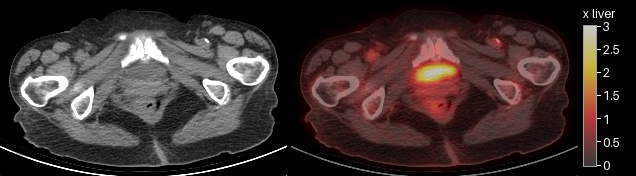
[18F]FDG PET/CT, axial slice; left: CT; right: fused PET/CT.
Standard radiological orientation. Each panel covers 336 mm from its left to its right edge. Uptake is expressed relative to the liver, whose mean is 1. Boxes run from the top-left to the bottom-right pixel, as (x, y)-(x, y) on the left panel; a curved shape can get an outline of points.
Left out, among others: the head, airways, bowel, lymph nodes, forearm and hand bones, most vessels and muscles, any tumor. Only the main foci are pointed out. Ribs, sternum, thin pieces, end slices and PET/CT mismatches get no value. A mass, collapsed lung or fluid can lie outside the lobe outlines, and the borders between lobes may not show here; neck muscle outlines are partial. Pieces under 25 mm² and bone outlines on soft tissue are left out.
The slice passes through the pelvis.
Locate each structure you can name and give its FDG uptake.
| Structure | Location | Uptake |
|---|---|---|
| urinary bladder | (126, 62)-(157, 73) | peak uptake 3.0 times the liver's mean |
| right femoral artery | (77, 50)-(82, 56) | - |
| left gluteus maximus | (175, 95)-(248, 144) | mean uptake 0.2 times the liver's |
| right gluteus maximus | (44, 111)-(136, 146) | mean uptake 0.3 times the liver's |
| left iliopsoas | (218, 45)-(235, 58) | - |
| right iliopsoas | (50, 59)-(70, 72) | - |
| left ischium | (203, 79)-(229, 105) | mean uptake 0.5 times the liver's |
| left pubic bone | (144, 36)-(168, 64) | mean uptake 0.6 times the liver's |
| right ischium | (71, 88)-(93, 118) | mean uptake 0.5 times the liver's |
| right pubic bone | (121, 37)-(143, 66) | - |
| right pubic bone near the pubic tubercle | (120, 35)-(125, 39) | - |
| left femur | (226, 57)-(268, 84) | mean uptake 0.3 times the liver's |
| right femur | (21, 75)-(68, 106) | mean uptake 0.3 times the liver's |